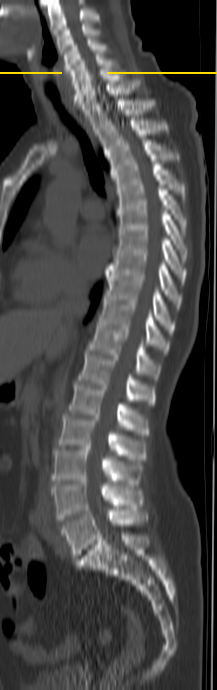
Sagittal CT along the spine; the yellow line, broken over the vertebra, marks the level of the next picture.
The line runs through the body of C5.
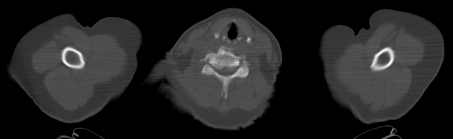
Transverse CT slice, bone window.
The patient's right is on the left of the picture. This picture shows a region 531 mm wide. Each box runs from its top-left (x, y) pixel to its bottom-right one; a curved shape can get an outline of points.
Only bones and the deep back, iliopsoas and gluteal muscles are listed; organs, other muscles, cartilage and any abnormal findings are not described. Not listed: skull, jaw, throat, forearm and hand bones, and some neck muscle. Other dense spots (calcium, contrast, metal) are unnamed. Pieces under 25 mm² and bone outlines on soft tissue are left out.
C5 vertebra at (200, 47) to (247, 68) and (219, 73) to (247, 94). Part of C6: (202, 65) to (231, 79) and (235, 67) to (247, 73). Left humerus: (371, 46) to (395, 70). Right humerus at (60, 46) to (84, 68). Left deep back muscles (part) at (231, 85) to (246, 101). Right deep back muscles (part) at (199, 83) to (214, 98).